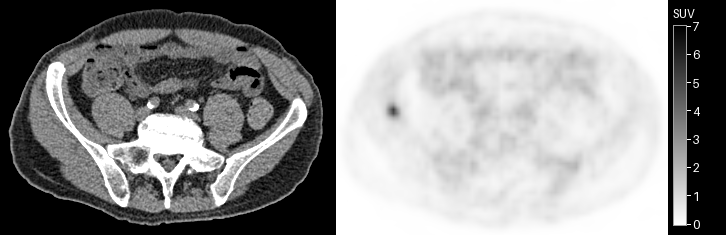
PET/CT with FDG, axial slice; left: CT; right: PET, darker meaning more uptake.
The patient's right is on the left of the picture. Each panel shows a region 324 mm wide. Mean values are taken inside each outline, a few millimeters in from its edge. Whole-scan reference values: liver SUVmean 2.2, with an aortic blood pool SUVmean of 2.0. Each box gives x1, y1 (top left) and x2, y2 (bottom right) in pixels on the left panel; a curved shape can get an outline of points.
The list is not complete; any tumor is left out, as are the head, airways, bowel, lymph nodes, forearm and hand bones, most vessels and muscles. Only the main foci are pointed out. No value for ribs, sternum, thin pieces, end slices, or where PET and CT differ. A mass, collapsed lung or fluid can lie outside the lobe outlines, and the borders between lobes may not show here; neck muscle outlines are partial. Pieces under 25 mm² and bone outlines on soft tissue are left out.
The slice passes through the pelvis.
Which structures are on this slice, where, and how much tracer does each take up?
Anatomy and uptake:
- Left iliac artery: x1=186 y1=99 x2=198 y2=111
- Right iliac artery: x1=147 y1=96 x2=158 y2=108
- Left iliac vein: x1=175 y1=106 x2=197 y2=118
- Right iliac vein: x1=135 y1=107 x2=149 y2=120
- Left deep back muscles: x1=173 y1=181 x2=208 y2=211; SUVmean about 0.5
- Right deep back muscles: x1=132 y1=181 x2=161 y2=209; SUVmean about 0.6
- Right gluteus maximus: outline 61,166 94,179 100,184 105,195 93,194 65,177 59,171; SUVmean about 0.5
- Left gluteus medius: outline 292,130 297,132 297,137 288,152 262,177 249,185 238,186 242,170; SUVmean about 0.6
- Right gluteus medius: outline 33,95 43,99 61,129 94,161 100,178 70,168 36,138 29,120; SUVmean about 0.6
- Left psoas: x1=202 y1=95 x2=240 y2=146; SUVmean about 0.6
- Left iliacus: x1=235 y1=121 x2=278 y2=151
- Right iliopsoas: x1=64 y1=90 x2=132 y2=141; SUVmean about 0.6
- Left ilium: outline 297,97 304,101 307,109 304,122 246,163 235,178 232,191 221,205 216,205 211,186 225,170 226,160 255,148 270,137 282,125; SUVmean about 1.1
- Right ilium: outline 53,62 61,62 64,66 60,88 67,116 76,130 101,146 123,172 129,191 126,205 120,206 111,197 96,161 51,107 47,69; SUVmean about 1.1
- Sacrum: x1=107 y1=131 x2=224 y2=194; SUVmean about 1.1
- Vertebra: x1=150 y1=117 x2=199 y2=137; SUVmean about 0.9